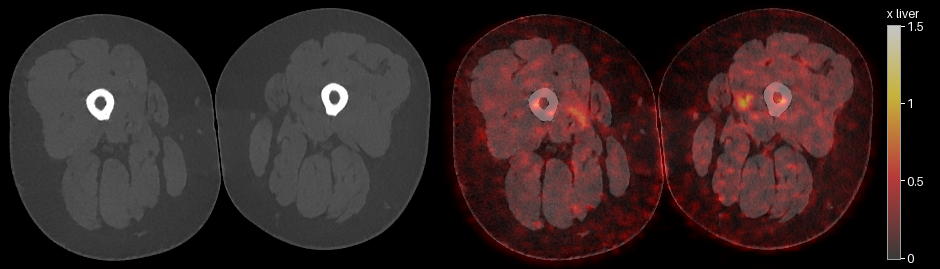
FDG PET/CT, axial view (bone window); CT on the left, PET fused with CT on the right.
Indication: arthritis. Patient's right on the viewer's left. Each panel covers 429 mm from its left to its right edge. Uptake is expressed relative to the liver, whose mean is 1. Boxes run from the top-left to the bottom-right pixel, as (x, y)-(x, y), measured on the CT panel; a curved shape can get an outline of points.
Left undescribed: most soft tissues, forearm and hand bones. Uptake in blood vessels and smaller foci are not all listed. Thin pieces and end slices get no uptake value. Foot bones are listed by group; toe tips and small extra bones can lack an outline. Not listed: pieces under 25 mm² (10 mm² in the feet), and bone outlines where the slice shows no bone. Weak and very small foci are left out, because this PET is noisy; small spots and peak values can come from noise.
Thighs.
The left femur is at (321, 80)-(348, 116), mean uptake 0.3 times the liver's. Right femur (85, 86)-(115, 121): mean uptake 0.3 times the liver's.